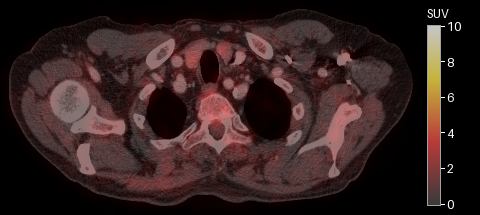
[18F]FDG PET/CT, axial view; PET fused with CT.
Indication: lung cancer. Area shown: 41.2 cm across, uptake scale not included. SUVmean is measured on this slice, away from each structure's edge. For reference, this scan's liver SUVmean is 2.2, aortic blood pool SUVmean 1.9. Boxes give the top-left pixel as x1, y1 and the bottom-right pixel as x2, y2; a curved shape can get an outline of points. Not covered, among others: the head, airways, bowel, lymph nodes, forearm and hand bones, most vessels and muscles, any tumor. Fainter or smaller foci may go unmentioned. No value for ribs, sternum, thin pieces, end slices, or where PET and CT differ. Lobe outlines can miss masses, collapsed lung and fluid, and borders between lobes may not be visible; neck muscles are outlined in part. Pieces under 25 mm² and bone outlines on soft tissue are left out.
Lower neck and top of the chest.
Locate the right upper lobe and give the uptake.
At x1=147 y1=89 x2=186 y2=137; SUVmean 0.4, well below the liver.
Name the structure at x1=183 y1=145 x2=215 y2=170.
Right deep back muscles, SUVmean 0.8.
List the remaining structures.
Left scapula: outline 344,102 358,106 361,113 344,128 343,141 334,161 338,173 330,176 333,158 329,148 325,145 312,150 303,148 324,134 337,108; SUVmean 1.8
Left deep back muscles: x1=223 y1=144 x2=254 y2=168; SUVmean 1.1
Right thyroid lobe: x1=185 y1=40 x2=204 y2=67; SUVmean 2.0, similar to the liver
Right clavicle: x1=146 y1=38 x2=175 y2=68; SUVmean 0.9
Right humerus: x1=50 y1=80 x2=91 y2=125; SUVmean 0.6
Vertebrae (parts of two levels): x1=198 y1=94 x2=234 y2=119 and outline 228,118 235,133 246,137 247,142 228,143 220,153 206,142 195,143 189,148 182,146 190,135 201,129 204,121 209,121 207,133 212,139 220,140 225,133 221,121; SUVmean 2.1
Left upper lobe: x1=244 y1=78 x2=291 y2=139; SUVmean 0.4, well below the liver
Left ribs: x1=275 y1=78 x2=292 y2=91 and x1=293 y1=103 x2=303 y2=119 and x1=233 y1=115 x2=245 y2=129 and x1=288 y1=130 x2=301 y2=143
Right scapula: x1=69 y1=106 x2=124 y2=137 and x1=76 y1=141 x2=94 y2=173; SUVmean 1.2
Left clavicle: x1=245 y1=33 x2=272 y2=57; SUVmean 1.4
Left thyroid lobe: x1=205 y1=40 x2=232 y2=62
Right ribs: x1=139 y1=84 x2=154 y2=99 and x1=133 y1=114 x2=143 y2=128 and x1=150 y1=123 x2=197 y2=148